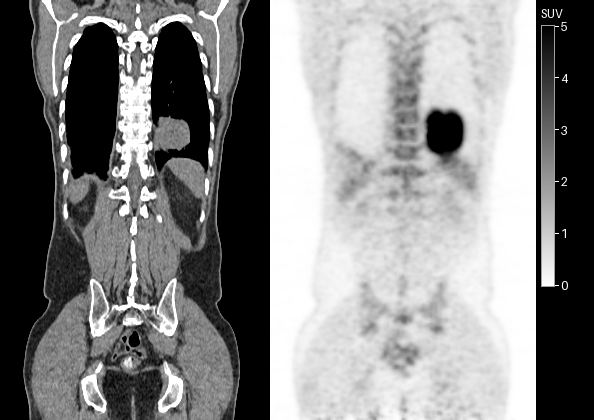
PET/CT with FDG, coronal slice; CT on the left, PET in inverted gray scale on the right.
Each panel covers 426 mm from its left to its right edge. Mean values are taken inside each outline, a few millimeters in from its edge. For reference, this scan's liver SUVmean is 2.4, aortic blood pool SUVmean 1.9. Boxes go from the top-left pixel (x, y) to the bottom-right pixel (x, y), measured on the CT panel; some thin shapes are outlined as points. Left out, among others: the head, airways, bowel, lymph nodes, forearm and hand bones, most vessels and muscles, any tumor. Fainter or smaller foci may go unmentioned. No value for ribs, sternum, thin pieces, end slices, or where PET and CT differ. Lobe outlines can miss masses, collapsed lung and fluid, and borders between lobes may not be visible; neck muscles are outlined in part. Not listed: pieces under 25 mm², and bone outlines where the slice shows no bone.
The plane lies in the back part of the trunk.
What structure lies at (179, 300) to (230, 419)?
Left gluteus maximus, mean SUV 0.7.
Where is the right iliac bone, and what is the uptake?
At (90, 279) to (108, 335); mean SUV 1.4.
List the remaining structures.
Vertebrae (parts of 16 levels): (137, 6) to (138, 12) and (135, 19) to (140, 29) and (118, 22) to (125, 33) and (149, 22) to (156, 35) and (128, 32) to (147, 42) and (123, 43) to (134, 51) and (140, 43) to (150, 51) and (126, 56) to (130, 72) and (140, 60) to (145, 74) and (123, 77) to (146, 93) and (123, 94) to (148, 108) and (121, 111) to (148, 125) and (123, 126) to (147, 141) and (121, 144) to (147, 160) and (121, 163) to (129, 177) and (139, 163) to (146, 177) and (109, 186) to (128, 201) and (141, 186) to (155, 200) and (126, 204) to (128, 213) and (118, 204) to (124, 215) and (142, 204) to (147, 216) and (140, 208) to (141, 213) and (156, 216) to (161, 220) and (130, 217) to (136, 233) and (131, 240) to (134, 260) and (130, 262) to (136, 280) and (129, 281) to (134, 295); mean SUV 2.5
Upper lobe of the left lung: (156, 22) to (197, 55); mean SUV 0.5, well below the liver
Liver: (70, 180) to (87, 203)
Spleen: (167, 157) to (203, 198); mean SUV 2.1, similar to the liver
Right ribs: (79, 17) to (117, 29) and (70, 34) to (79, 48) and (117, 37) to (122, 46) and (119, 52) to (123, 65) and (64, 56) to (70, 70) and (120, 69) to (124, 83) and (62, 77) to (67, 91) and (120, 88) to (123, 98) and (59, 101) to (63, 115) and (120, 105) to (122, 115) and (118, 122) to (122, 130) and (59, 124) to (63, 140) and (62, 144) to (65, 160) and (116, 144) to (120, 151) and (112, 167) to (119, 175) and (63, 169) to (67, 183) and (63, 204) to (66, 216)
Left ischium: (158, 362) to (181, 411); mean SUV 0.9
Right paraspinal muscles: (86, 212) to (131, 303) and (114, 0) to (134, 31); mean SUV 0.7
Lower lobe of the right lung: (65, 41) to (117, 177); mean SUV 0.5, well below the liver
Right gluteus maximus: (34, 294) to (85, 419); mean SUV 0.7
Upper lobe of the right lung: (78, 22) to (116, 48); mean SUV 0.5, well below the liver
Left ribs: (157, 15) to (191, 27) and (193, 32) to (201, 44) and (151, 37) to (156, 48) and (146, 54) to (152, 68) and (200, 54) to (206, 66) and (146, 69) to (151, 85) and (204, 77) to (209, 91) and (147, 86) to (150, 98) and (209, 99) to (213, 113) and (210, 122) to (213, 138) and (149, 124) to (150, 128) and (148, 142) to (151, 149) and (209, 148) to (211, 164) and (148, 167) to (153, 175) and (205, 178) to (208, 194) and (200, 212) to (203, 220)
Left scapula: outline (221, 0) (228, 1) (222, 7) (222, 10) (217, 15) (216, 19) (218, 34) (218, 74) (216, 93) (214, 91) (214, 86) (217, 74) (217, 32) (214, 22) (209, 20) (208, 18) (204, 18) (200, 13) (202, 11) (205, 15) (214, 15); mean SUV 0.9
Left gluteus medius: (176, 283) to (186, 316)
Left iliac bone: (157, 277) to (176, 335); mean SUV 1.5
Lower lobe of the left lung: (151, 47) to (208, 166) and (155, 152) to (166, 168); mean SUV 0.5, well below the liver
Right ischium: (81, 366) to (105, 411); mean SUV 0.9
Right scapula: outline (41, 0) (50, 0) (52, 12) (57, 21) (67, 21) (73, 13) (75, 15) (74, 18) (71, 18) (68, 21) (63, 21) (60, 24) (56, 36) (53, 54) (56, 95) (54, 95) (52, 85) (52, 51) (57, 26) (56, 22) (49, 14) (47, 7)
Left paraspinal muscles: (137, 219) to (176, 301) and (140, 0) to (157, 29); mean SUV 0.7
Sacrum: outline (127, 296) (131, 298) (133, 296) (135, 304) (154, 306) (153, 312) (162, 322) (162, 331) (158, 331) (145, 318) (137, 306) (130, 305) (121, 310) (110, 327) (101, 333) (102, 319) (106, 318) (112, 306) (124, 306) (127, 304) and (123, 313) to (142, 325); mean SUV 1.4
Increased uptake in the left lung field, in or next to the lower lobe of the left lung covers (156, 111) to (192, 155) (peak above the display maximum of SUV 5).